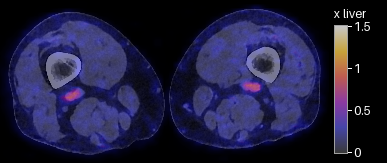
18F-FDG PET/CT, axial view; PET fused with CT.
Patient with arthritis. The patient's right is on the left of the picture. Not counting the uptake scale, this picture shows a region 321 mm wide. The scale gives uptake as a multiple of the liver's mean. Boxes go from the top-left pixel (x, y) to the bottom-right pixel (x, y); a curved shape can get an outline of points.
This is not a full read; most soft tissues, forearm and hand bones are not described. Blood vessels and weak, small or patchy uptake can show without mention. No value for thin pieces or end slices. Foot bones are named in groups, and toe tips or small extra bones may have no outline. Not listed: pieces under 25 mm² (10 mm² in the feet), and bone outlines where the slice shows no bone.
Thigh level.
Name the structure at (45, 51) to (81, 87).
Right femur, mean uptake 0.1 times the liver's.
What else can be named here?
Left femur: (246, 46) to (279, 82); mean uptake 0.1 times the liver's